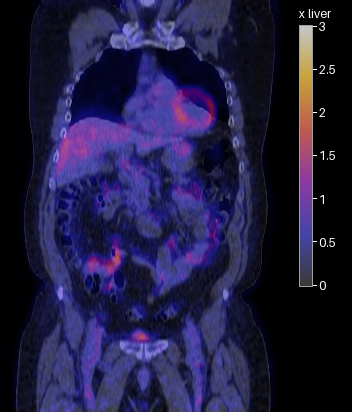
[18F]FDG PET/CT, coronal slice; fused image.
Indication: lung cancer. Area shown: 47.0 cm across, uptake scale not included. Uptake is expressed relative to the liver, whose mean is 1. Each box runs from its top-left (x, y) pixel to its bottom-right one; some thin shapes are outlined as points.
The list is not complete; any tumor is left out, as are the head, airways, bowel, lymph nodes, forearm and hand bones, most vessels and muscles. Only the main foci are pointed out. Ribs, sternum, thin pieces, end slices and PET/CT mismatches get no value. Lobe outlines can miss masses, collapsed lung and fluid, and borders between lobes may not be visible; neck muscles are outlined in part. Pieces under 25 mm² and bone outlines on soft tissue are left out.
The plane lies in the middle of the trunk.
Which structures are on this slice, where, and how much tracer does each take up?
Urinary bladder at (133, 331) to (146, 339). Gallbladder: (97, 159) to (112, 171). Liver, (56, 119) to (175, 186), mean uptake on this slice 0.9 times the whole liver's mean. Right middle lobe, (71, 87) to (126, 124), mean uptake 0.3 times the liver's. Left upper lobe (157, 50) to (227, 121): mean uptake 0.2 times the liver's. Right upper lobe, (75, 50) to (139, 93), mean uptake 0.2 times the liver's. Pancreas, (124, 175) to (147, 214) and (173, 175) to (188, 183), mean uptake 0.6 times the liver's. The stomach is at (161, 140) to (193, 174), mean uptake 0.6 times the liver's. Myocardium, (168, 103) to (210, 136), mean uptake 1.1 times the liver's. Right atrium, (123, 94) to (142, 124), mean uptake 0.6 times the liver's. Left ventricle, (178, 106) to (205, 130), mean uptake 1.0 times the liver's. The right ventricle is at (140, 84) to (180, 136), mean uptake 0.7 times the liver's. The aorta is at (139, 78) to (142, 80). Left external iliac or femoral artery: (187, 321) to (201, 358). Right external iliac or femoral artery: (83, 318) to (95, 361). Left femoral vein: (184, 331) to (194, 355). The right femoral vein is at (90, 328) to (101, 358), mean uptake 0.8 times the liver's. The portal and splenic vein is at outline (127, 147) (132, 147) (126, 159) (127, 164) (131, 165) (131, 168) (135, 169) (139, 175) (148, 178) (148, 186) (137, 180) (135, 175) (128, 171) (126, 165) (121, 164) (119, 161) (121, 150) (126, 150) and (165, 178) to (170, 183). The pulmonary artery is at (157, 75) to (172, 86). The left iliopsoas is at (202, 300) to (219, 352), mean uptake 0.3 times the liver's. The right iliopsoas is at (66, 306) to (83, 345), mean uptake 0.5 times the liver's. Left pubic bone (145, 340) to (166, 358): mean uptake 0.7 times the liver's. Left ilium at (224, 290) to (227, 299). Right pubic bone, (120, 343) to (142, 358), mean uptake 0.6 times the liver's. Right ilium at (57, 287) to (62, 299). The left clavicle is at (158, 22) to (173, 36). Right clavicle at (124, 25) to (136, 36). Sternum at (127, 28) to (166, 46). Right ribs: (76, 75) to (79, 80) and (67, 87) to (73, 93) and (66, 100) to (70, 105) and (65, 112) to (70, 121) and (61, 128) to (66, 139) and (53, 150) to (58, 161) and (49, 178) to (52, 186). The left ribs are at (219, 69) to (223, 77) and (225, 81) to (230, 90) and (227, 97) to (232, 105) and (228, 115) to (233, 127) and (233, 137) to (237, 149) and (239, 162) to (243, 174).